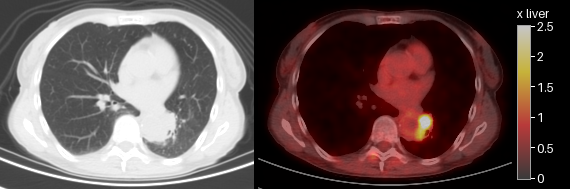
FDG PET/CT, axial view (lung window); left: CT; right: fused PET/CT.
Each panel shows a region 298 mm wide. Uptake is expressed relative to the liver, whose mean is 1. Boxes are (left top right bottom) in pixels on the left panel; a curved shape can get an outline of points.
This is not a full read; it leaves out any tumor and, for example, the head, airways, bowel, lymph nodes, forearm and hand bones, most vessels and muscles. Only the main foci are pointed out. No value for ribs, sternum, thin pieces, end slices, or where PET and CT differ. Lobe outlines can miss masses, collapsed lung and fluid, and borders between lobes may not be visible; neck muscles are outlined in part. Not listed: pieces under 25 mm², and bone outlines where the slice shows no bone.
The slice passes through the chest.
Structures:
Left lower lobe: (143 109 204 157); mean uptake 0.4 times the liver's
Right lower lobe: (40 76 139 155); mean uptake 0.2 times the liver's
Right middle lobe: (41 25 124 93); mean uptake 0.2 times the liver's
Left upper lobe: (147 21 217 126); mean uptake 0.2 times the liver's
Right upper lobe: outline 84,22 106,26 146,25 150,34 138,39 125,53 116,39 103,30 82,25
Left atrium: (131 84 160 105); mean uptake 0.8 times the liver's
Aorta: (127 53 153 78) and (147 118 158 129) and (141 121 155 139); mean uptake 0.8 times the liver's
Junction of the right ventricular outflow tract and the main pulmonary artery: (151 45 172 73)
Left deep back muscles: (127 159 157 172); mean uptake 0.7 times the liver's
Right deep back muscles: (93 157 120 170)
Left scapula: (201 122 228 149)
Right scapula: (24 120 45 146)
Sternum: (119 16 143 24)
Vertebrae (parts of two levels): (114 117 138 142) and (101 148 149 162) and (122 161 125 169)
Right ribs: (46 34 62 52) and (35 71 40 85) and (35 95 40 109) and (40 117 48 133) and (57 145 76 161)
Left ribs: (203 38 214 55) and (217 77 222 91) and (210 105 217 120) and (195 131 205 149) and (138 139 145 151) and (162 158 180 164)
A focus of increased uptake lies in the chest, left of the midline, next to the left lower lobe and the aorta, at (158 114 173 139); peak above 2.5 times the liver's mean, the top of the scale.